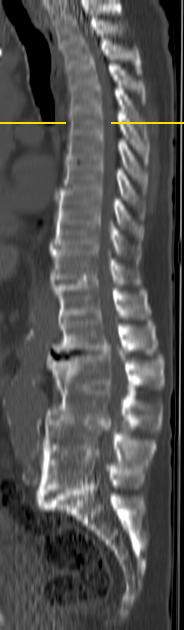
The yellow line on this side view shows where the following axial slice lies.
The line crosses the T6 vertebral body.
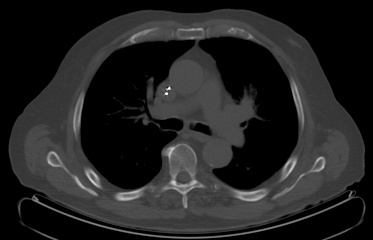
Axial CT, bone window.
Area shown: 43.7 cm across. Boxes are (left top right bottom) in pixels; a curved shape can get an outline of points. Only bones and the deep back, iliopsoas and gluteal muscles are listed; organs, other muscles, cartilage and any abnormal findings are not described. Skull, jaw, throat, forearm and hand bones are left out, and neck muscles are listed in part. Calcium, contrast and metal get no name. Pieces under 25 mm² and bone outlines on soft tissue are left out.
Part of T5 at (182 195 186 207). T6 vertebra: (152 143 207 196). The left 3rd rib is at (248 35 253 39). The left 4th rib is at outline 292,80 296,86 301,103 303,113 302,126 292,92. Left 5th rib: (280 158 296 181). Left 6th rib: (230 189 266 200). The right 3rd rib is at (123 36 134 44). Right 4th rib: (73 93 83 137). The right 5th rib is at (85 169 101 188). Right 6th rib at (115 187 145 200). Sternum: (176 27 205 38). Left scapula: outline 319,157 323,157 325,160 324,166 320,170 302,176 288,191 274,197 291,186 298,176 309,169. Right scapula at outline 52,151 57,154 67,169 84,186 93,190 96,194 82,188 62,167 49,164 47,155. The left deep back muscles are at (189 191 218 208). The right deep back muscles are at (151 191 180 209).